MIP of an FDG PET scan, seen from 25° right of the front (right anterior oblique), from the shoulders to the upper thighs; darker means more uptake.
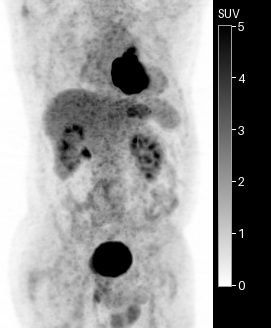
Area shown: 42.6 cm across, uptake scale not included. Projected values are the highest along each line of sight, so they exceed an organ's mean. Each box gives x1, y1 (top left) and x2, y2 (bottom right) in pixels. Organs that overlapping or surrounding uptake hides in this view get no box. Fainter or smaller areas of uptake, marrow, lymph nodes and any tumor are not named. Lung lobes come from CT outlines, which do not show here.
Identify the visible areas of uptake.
The liver is at x1=43 y1=88 x2=146 y2=180, projected value about SUV 2.9. Spleen x1=123 y1=95 x2=182 y2=130: projected value about SUV 2.0. The right kidney is at x1=51 y1=113 x2=91 y2=172, peak above SUV 5, the top of the scale. The left kidney is at x1=124 y1=126 x2=166 y2=183, peak above SUV 5, the top of the scale. Urinary bladder x1=87 y1=240 x2=133 y2=279: peak above SUV 5, the top of the scale.
An area of increased uptake lies in the chest, left of the midline, covering x1=110 y1=44 x2=151 y2=96; peak above SUV 5, the top of the scale.